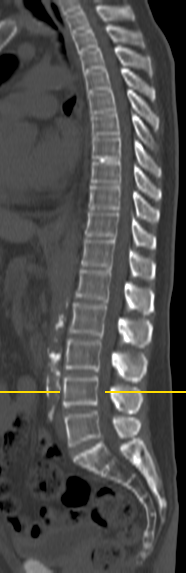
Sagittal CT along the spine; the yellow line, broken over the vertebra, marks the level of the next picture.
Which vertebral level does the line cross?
The line runs through the body of L4.
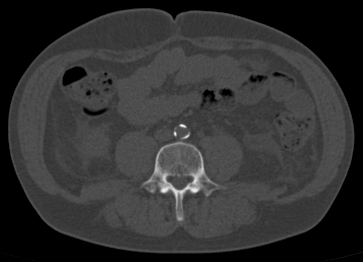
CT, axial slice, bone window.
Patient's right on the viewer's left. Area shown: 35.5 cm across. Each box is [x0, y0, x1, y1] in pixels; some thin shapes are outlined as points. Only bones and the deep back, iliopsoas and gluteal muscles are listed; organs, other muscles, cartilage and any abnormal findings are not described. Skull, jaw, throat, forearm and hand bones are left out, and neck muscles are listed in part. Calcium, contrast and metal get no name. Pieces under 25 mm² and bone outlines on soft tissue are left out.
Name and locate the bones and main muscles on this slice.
L4 vertebra at outline 177,141 195,146 201,154 205,176 224,188 216,188 208,194 202,190 195,193 186,190 182,195 181,221 176,216 176,197 172,191 163,193 159,187 149,191 142,185 154,173 160,148. Left deep back muscles: [186, 191, 250, 234]. The right deep back muscles are at [105, 192, 175, 234]. Left psoas at [202, 135, 241, 179]. Right psoas at [116, 132, 155, 176].